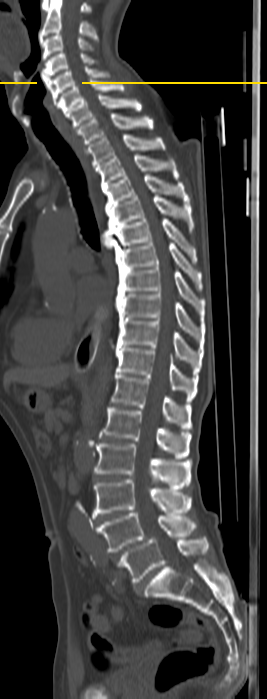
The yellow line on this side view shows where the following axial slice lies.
The slice is at C5.
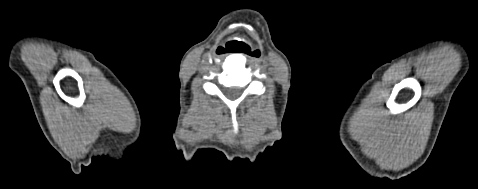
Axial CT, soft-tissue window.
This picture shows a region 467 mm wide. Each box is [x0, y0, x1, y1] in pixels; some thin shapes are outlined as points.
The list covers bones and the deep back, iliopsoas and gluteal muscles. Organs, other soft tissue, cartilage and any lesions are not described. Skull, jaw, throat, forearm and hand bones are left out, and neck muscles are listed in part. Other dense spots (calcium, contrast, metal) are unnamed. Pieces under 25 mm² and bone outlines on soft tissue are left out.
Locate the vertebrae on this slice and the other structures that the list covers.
The C5 vertebra is at [203, 54, 251, 85] and [254, 70, 265, 77]. Part of C6 at outline 252,81 259,81 262,84 260,88 264,89 256,93 249,91 236,104 235,128 231,107 219,94 208,93 205,84 214,84 226,100 234,101 245,93. Left humerus: [387, 77, 421, 113]. Right humerus at [53, 68, 84, 106]. Left deep back muscles (part) at [243, 112, 254, 128]. The right deep back muscles (part) are at [205, 112, 222, 128].